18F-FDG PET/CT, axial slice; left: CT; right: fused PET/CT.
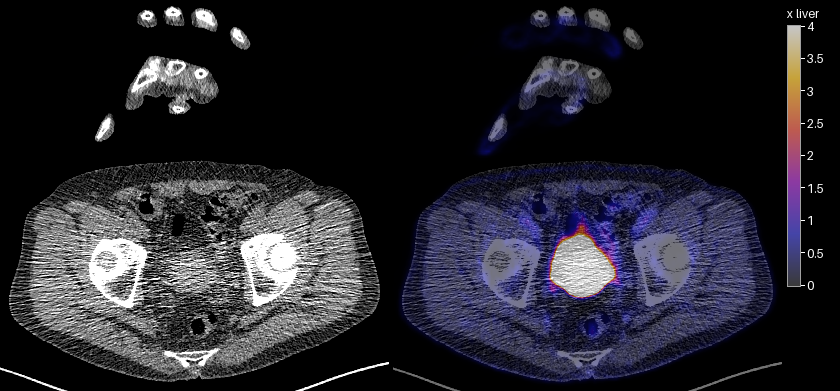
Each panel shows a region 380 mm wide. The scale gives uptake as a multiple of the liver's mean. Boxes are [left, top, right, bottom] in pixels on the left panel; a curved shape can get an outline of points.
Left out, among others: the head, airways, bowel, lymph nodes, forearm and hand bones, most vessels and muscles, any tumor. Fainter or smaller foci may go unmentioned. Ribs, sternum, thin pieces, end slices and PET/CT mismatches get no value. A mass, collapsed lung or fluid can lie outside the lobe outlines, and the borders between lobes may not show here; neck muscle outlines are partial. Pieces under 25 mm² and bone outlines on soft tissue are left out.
The slice passes through the pelvis.
The urinary bladder is at [168, 252, 215, 288], peak above 4 times the liver's mean, the top of the scale. Left external iliac or femoral artery at [251, 205, 264, 216]. Right external iliac or femoral artery at [125, 211, 136, 222]. Left external iliac or femoral vein: [241, 214, 255, 232]. The right external iliac or femoral vein is at [136, 220, 149, 238]. The left gluteus maximus is at outline 353,280 357,285 355,298 335,318 274,342 244,361 230,362 222,358 222,351 244,334 273,317 304,310 319,297, mean uptake 0.3 times the liver's. Right gluteus maximus outline 34,285 59,302 98,317 159,351 169,360 169,366 164,369 147,366 46,324 34,309: mean uptake 0.3 times the liver's. The left gluteus medius is at [310, 229, 354, 296], mean uptake 0.3 times the liver's. Right gluteus medius [31, 231, 78, 302]: mean uptake 0.3 times the liver's. The left gluteus minimus is at outline 318,225 323,226 320,261 303,289 294,290 299,274 307,265, mean uptake 0.3 times the liver's. The right gluteus minimus is at outline 70,243 75,246 90,281 99,293 98,296 88,292 74,273 68,261, mean uptake 0.3 times the liver's. Left iliopsoas [256, 200, 304, 230]: mean uptake 0.3 times the liver's. Right iliopsoas [82, 206, 135, 236]: mean uptake 0.3 times the liver's. The left ilium and acetabulum are at [241, 233, 297, 305], mean uptake 0.2 times the liver's. The right ilium and acetabulum are at [90, 239, 147, 307], mean uptake 0.3 times the liver's. Sacrum at [165, 350, 215, 366]. Left femur: [270, 240, 299, 269].
On PET there is increased uptake at [156, 225, 222, 297], in or next to the urinary bladder (peak above 4 times the liver's mean, the top of the scale). The bladder's area of uptake on PET is larger than its outline on the CT.